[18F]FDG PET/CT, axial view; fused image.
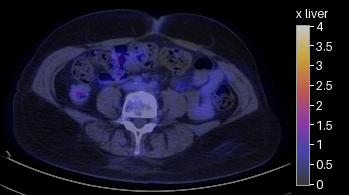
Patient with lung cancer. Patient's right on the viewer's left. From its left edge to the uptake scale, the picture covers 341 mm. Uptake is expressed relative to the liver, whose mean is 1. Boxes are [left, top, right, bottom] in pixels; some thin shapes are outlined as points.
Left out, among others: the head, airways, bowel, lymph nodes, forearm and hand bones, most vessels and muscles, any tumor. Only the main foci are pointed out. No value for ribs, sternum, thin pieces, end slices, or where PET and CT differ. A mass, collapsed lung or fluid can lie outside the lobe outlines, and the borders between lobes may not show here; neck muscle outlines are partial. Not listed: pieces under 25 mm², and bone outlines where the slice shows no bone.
The slice passes through the abdomen.
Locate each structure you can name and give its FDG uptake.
Anatomy and uptake:
Left common iliac artery: [149, 81, 156, 87]
Right common iliac artery: [133, 76, 141, 84]
Left common iliac vein: [136, 83, 149, 88]
Right common iliac vein: [125, 83, 133, 89]
Left deep back muscles: [142, 130, 190, 158]; mean uptake 0.3 times the liver's
Right deep back muscles: [87, 126, 133, 154]; mean uptake 0.3 times the liver's
Left psoas: [163, 90, 185, 117]; mean uptake 0.3 times the liver's
Right psoas: [97, 87, 119, 114]; mean uptake 0.4 times the liver's
Vertebra: [116, 92, 156, 154]; mean uptake 0.6 times the liver's